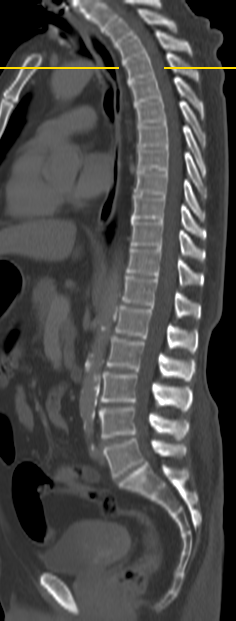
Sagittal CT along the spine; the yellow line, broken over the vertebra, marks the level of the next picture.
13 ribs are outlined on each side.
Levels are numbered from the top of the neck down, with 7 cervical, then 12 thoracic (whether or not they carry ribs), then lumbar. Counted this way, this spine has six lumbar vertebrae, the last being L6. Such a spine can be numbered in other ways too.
The line crosses the T4 vertebral body.
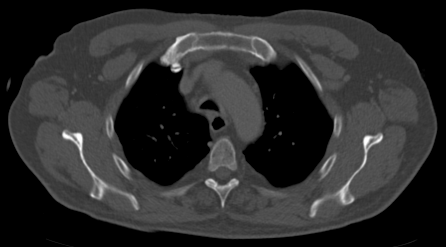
Axial CT, bone window.
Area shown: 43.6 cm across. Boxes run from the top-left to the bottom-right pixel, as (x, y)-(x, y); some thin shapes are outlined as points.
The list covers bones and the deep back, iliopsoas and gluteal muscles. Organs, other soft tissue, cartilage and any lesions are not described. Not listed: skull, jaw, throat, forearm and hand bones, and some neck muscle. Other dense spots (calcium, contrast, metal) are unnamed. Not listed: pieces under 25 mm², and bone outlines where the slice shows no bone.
| Structure | Location |
|---|---|
| T4 | (208, 138)-(236, 171) and outline (205, 181) (216, 182) (219, 186) (238, 181) (238, 185) (229, 190) (222, 202) (222, 206) (220, 205) (219, 195) (212, 188) (205, 185) |
| left rib 1 | (262, 41)-(275, 61) |
| left rib 2 | (298, 58)-(322, 90) |
| left rib 3 | (333, 116)-(340, 137) |
| left rib 4 | (319, 155)-(335, 180) |
| right rib 1 | (161, 36)-(181, 72) |
| right rib 2 | (125, 64)-(141, 87) |
| right rib 3 | (107, 116)-(112, 138) |
| right rib 4 | (113, 155)-(132, 180) |
| right rib 5 | (166, 188)-(185, 194) |
| sternum | (195, 32)-(252, 52) |
| left scapula | outline (376, 133) (381, 133) (382, 139) (368, 150) (364, 165) (351, 181) (350, 191) (354, 199) (343, 204) (335, 198) (328, 198) (318, 206) (314, 215) (310, 215) (310, 206) (315, 199) (328, 190) (335, 191) (358, 168) (363, 158) (363, 137) |
| right scapula | outline (65, 129) (81, 133) (88, 165) (105, 182) (131, 193) (137, 200) (137, 210) (125, 195) (109, 189) (100, 198) (90, 195) (91, 177) (75, 144) (63, 138) |
| left paraspinal muscles | (229, 188)-(263, 210) |
| right paraspinal muscles | (184, 188)-(217, 212) |